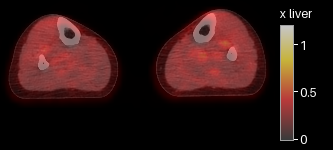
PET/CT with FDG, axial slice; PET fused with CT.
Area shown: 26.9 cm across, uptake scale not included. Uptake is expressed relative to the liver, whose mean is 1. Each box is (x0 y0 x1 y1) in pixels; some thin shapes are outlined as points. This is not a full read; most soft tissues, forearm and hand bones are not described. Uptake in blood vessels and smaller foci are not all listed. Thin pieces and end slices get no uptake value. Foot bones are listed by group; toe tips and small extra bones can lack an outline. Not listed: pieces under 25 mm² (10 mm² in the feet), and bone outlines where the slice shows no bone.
The slice passes through the lower legs.
The left fibula is at (227 47 236 60). The right fibula is at (38 55 48 69). The left tibia is at (193 13 216 43), mean uptake 0.1 times the liver's. Right tibia, (57 17 80 45), mean uptake 0.1 times the liver's.